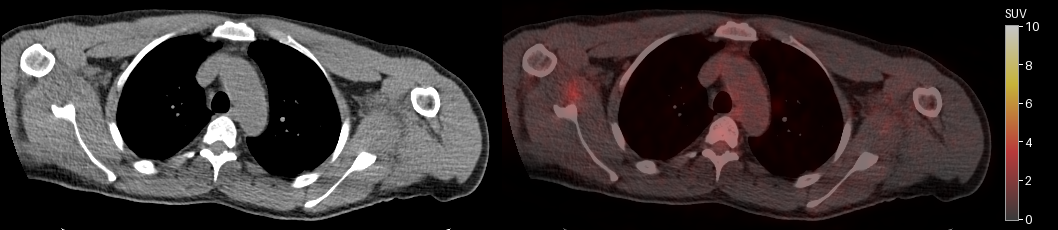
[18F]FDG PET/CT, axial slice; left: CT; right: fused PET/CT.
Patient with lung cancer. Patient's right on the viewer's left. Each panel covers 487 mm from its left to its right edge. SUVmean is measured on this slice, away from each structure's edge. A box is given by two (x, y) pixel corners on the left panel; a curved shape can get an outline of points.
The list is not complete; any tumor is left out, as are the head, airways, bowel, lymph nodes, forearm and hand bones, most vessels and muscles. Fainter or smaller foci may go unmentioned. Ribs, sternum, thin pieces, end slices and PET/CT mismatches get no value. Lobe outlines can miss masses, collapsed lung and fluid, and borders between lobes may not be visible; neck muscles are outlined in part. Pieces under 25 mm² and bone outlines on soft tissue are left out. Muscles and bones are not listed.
Thoracic level.
On this slice:
Lower lobe of the left lung: (249, 147)-(310, 175)
Upper lobe of the left lung: (248, 42)-(339, 167); mean SUV 0.4
Upper lobe of the right lung: (117, 36)-(210, 158); mean SUV 0.4
Aorta: (221, 59)-(267, 135); mean SUV 1.1
Focal uptake at the level of the chest, 14 cm right of the midline, at (68, 90)-(74, 96): SUV up to 2.8 here.